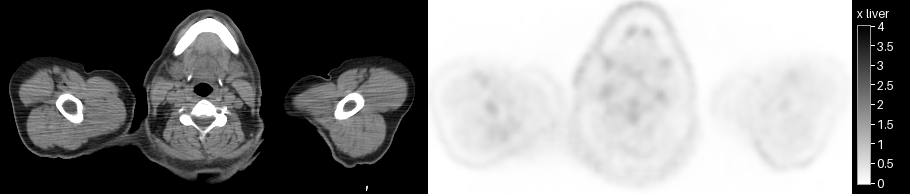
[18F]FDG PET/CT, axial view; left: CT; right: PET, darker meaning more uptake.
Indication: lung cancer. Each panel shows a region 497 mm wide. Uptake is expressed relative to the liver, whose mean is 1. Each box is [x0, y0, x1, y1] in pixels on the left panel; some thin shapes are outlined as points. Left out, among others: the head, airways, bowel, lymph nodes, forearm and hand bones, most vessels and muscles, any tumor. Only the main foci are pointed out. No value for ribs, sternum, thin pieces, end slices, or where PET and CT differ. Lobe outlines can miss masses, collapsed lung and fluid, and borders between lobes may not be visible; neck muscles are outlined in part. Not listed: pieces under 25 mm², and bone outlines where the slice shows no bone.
Level of the middle cervical spine.
[{"structure": "left humerus", "location": "[335, 92, 364, 118]", "uptake": "mean uptake 0.4 times the liver's"}, {"structure": "right humerus", "location": "[56, 93, 81, 122]", "uptake": "mean uptake 0.6 times the liver's"}, {"structure": "cervical vertebrae (parts of two levels)", "location": "outline 202,100 218,108 225,107 228,111 224,114 225,122 222,125 214,125 204,134 203,140 200,139 200,130 208,127 216,117 192,113 and [181, 115, 189, 118] and [180, 118, 196, 127]", "uptake": "mean uptake 0.8 times the liver's"}]